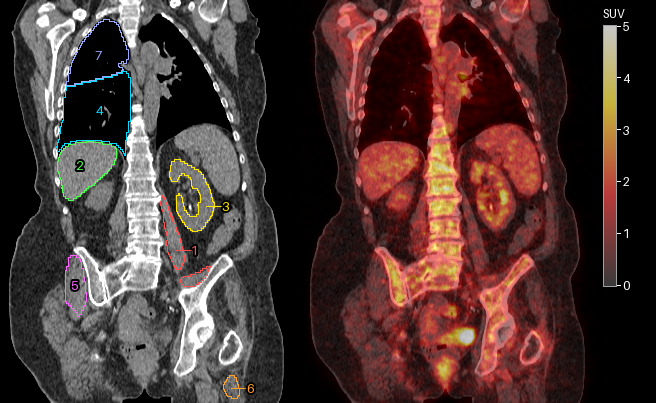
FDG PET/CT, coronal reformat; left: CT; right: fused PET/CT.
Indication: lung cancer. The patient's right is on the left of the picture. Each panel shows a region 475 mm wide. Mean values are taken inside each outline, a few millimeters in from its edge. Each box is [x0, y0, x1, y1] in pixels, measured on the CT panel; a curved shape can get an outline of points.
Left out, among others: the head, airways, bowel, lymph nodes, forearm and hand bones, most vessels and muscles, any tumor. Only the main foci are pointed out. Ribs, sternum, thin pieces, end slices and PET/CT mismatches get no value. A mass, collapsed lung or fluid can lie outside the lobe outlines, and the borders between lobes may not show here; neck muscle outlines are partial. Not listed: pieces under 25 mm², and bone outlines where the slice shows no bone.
The plane lies in the back part of the trunk.
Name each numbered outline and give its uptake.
1: left iliopsoas, SUVmean 1.0
2: liver, SUVmean 2.0
3: left kidney, SUVmean 2.2, similar to the liver
4: right lower lobe, SUVmean 0.6, well below the liver
5: right gluteus medius, SUVmean 0.7
6: left gluteus maximus, SUVmean 0.6
7: right upper lobe, SUVmean 0.5, well below the liver
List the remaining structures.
Right kidney: [84, 180, 112, 211]; SUVmean 1.7, similar to the liver
Left lower lobe: [157, 90, 230, 145]; SUVmean 0.6, well below the liver
Left upper lobe: [140, 15, 214, 93]; SUVmean 0.6, well below the liver
Spleen: [174, 126, 239, 194]; SUVmean 1.9, similar to the liver
Aorta: [143, 77, 158, 134] and [141, 43, 158, 65]; SUVmean 1.4, below the liver
Pulmonary artery: [154, 58, 170, 74]; SUVmean 1.3, below the liver
Right gluteus maximus: [42, 285, 97, 396]; SUVmean 0.6
Left gluteus medius: [223, 270, 245, 325]; SUVmean 0.7
Left gluteus minimus: [206, 283, 225, 329]; SUVmean 0.8
Right psoas: [110, 189, 123, 243]; SUVmean 1.2
Left ilium, acetabulum and ischium: outline 223,253 231,259 233,265 215,279 205,298 206,312 212,317 213,327 209,333 203,336 203,344 194,352 195,365 186,374 176,376 173,372 173,367 179,357 185,323 185,309 178,296 183,289 190,289 201,283 208,275 211,266; SUVmean 1.9
Right ilium: [73, 246, 107, 305]; SUVmean 2.7
Right ischium: [95, 352, 100, 361]
Sacrum: [101, 255, 156, 301]; SUVmean 2.1
Left clavicle: [170, 0, 179, 6]
Right clavicle: [73, 9, 85, 20]; SUVmean 1.2
Left femur: [219, 330, 241, 365] and [199, 326, 212, 344]; SUVmean 1.0
Left humerus: [198, 0, 225, 21]; SUVmean 1.4
Right humerus: [37, 13, 49, 29]; SUVmean 1.4
Left scapula: [189, 2, 193, 8]
Right scapula: outline 66,19 73,19 73,31 63,37 56,52 52,88 53,117 49,119 46,113 45,90 49,83 52,52 47,32 53,24 63,22 and [38, 2, 53, 14]; SUVmean 1.6
Vertebrae (parts of 13 levels): [118, 0, 140, 6] and [120, 6, 138, 20] and [123, 19, 137, 31] and [127, 32, 134, 40] and [133, 105, 138, 108] and [133, 109, 140, 111] and [131, 118, 140, 123] and [127, 124, 146, 140] and [127, 141, 150, 156] and [124, 157, 154, 175] and [124, 178, 156, 196] and [126, 197, 159, 216] and [129, 217, 159, 237] and [126, 240, 161, 260]; SUVmean 3.1
Right ribs: [96, 7, 112, 18] and [82, 30, 90, 36] and [70, 49, 76, 55] and [63, 67, 69, 76] and [60, 84, 64, 93] and [58, 97, 62, 106] and [57, 111, 62, 121] and [54, 126, 58, 136] and [52, 148, 56, 158] and [54, 176, 58, 185] and [63, 206, 67, 213]
Left ribs: [162, 13, 172, 21] and [179, 30, 187, 36] and [192, 47, 199, 55] and [204, 64, 210, 74] and [213, 82, 219, 91] and [220, 99, 227, 108] and [226, 112, 231, 121] and [234, 131, 238, 140] and [240, 154, 244, 162] and [242, 182, 245, 190]
On PET there is increased uptake at [200, 193, 204, 203], in or next to the left kidney (peak SUV 4.4 in this picture).
A focus of increased uptake lies in the chest, left of the midline, next to the pulmonary artery, at [159, 77, 164, 78]; peak SUV 3.3 in this picture. A focus of increased uptake lies in the chest, left of the midline, next to the aorta, at [161, 88, 164, 93]; peak SUV 3.1 in this picture.
Further areas of uptake in the abdomen or pelvis: [157, 330, 172, 342]; peak above SUV 5, the top of the scale.